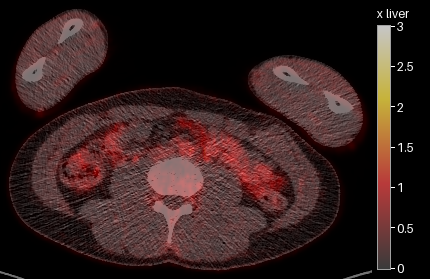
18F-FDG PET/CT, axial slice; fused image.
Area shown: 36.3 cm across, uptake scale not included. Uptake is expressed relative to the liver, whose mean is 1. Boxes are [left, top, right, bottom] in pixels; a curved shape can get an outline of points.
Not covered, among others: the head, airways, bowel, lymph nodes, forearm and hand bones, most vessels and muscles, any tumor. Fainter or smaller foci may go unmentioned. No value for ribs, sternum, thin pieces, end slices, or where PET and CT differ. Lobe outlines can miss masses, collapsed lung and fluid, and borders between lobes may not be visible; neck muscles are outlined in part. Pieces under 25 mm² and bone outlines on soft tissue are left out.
Abdomen.
Outlined structures:
Aorta: [183, 145, 189, 149]
Left deep back muscles: [177, 216, 246, 258]; mean uptake 0.2 times the liver's
Right deep back muscles: [96, 211, 166, 255]; mean uptake 0.2 times the liver's
Left psoas: [204, 163, 239, 205]; mean uptake 0.2 times the liver's
Right psoas: [111, 159, 147, 201]; mean uptake 0.2 times the liver's
Vertebra: [148, 159, 203, 196] and outline 156,202 172,211 190,205 190,213 180,215 173,224 170,240 168,239 170,232 168,222 164,215 154,208; mean uptake 0.5 times the liver's